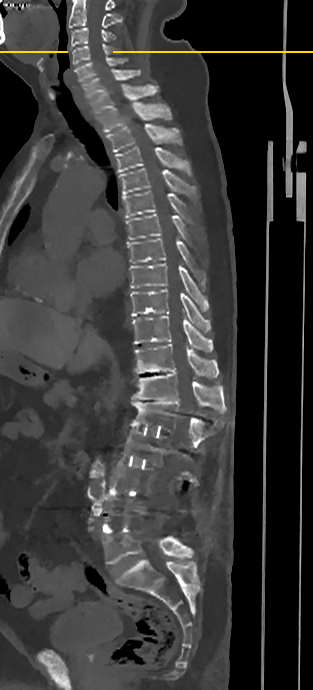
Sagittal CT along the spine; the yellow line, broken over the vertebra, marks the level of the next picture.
The line runs through the body of C4.
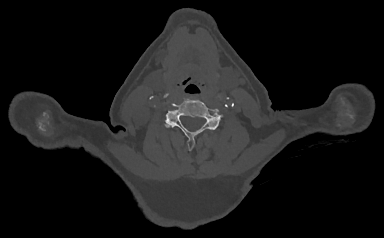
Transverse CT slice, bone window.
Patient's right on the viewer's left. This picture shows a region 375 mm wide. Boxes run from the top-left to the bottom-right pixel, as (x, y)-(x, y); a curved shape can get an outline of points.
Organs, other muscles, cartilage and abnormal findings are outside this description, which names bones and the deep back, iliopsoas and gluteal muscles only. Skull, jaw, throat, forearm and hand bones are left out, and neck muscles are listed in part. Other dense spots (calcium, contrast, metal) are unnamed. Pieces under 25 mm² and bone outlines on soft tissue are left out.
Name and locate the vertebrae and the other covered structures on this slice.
[{"structure": "C4 vertebra", "location": "(166, 98)-(222, 150)"}]